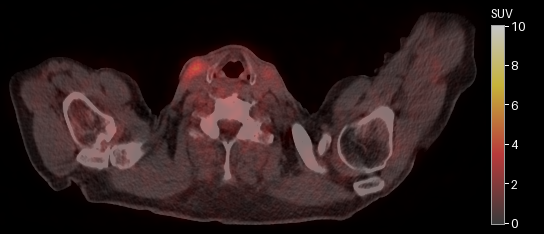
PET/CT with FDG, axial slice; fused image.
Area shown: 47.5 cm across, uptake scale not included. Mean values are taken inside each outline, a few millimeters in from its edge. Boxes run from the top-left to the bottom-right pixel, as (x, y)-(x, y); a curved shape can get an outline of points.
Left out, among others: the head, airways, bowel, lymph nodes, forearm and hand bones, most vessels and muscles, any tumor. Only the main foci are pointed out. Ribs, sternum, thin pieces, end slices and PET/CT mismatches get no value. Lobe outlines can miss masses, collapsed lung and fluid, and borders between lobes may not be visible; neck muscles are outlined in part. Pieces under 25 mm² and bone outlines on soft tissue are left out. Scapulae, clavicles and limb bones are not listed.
The slice passes through the lower neck.
Left paraspinal muscles (part), (234, 144)-(261, 178), mean SUV 0.8. The right paraspinal muscles (part) are at (189, 139)-(219, 174), mean SUV 1.0. Vertebrae (parts of three levels) (211, 94)-(256, 107) and outline (217, 102) (229, 111) (248, 107) (249, 118) (262, 116) (270, 121) (260, 124) (259, 129) (248, 137) (237, 137) (229, 144) (243, 126) (241, 121) (219, 118) (213, 127) (218, 131) (216, 137) (202, 129) (201, 118) (192, 115) (194, 111) (213, 113) and (189, 128)-(201, 137) and (249, 130)-(271, 144) and (225, 142)-(230, 178): mean SUV 1.4.
A focus of increased uptake lies in the lower neck, right of the midline, in front of the spine, at (186, 61)-(204, 77); SUV up to 4.3 here.